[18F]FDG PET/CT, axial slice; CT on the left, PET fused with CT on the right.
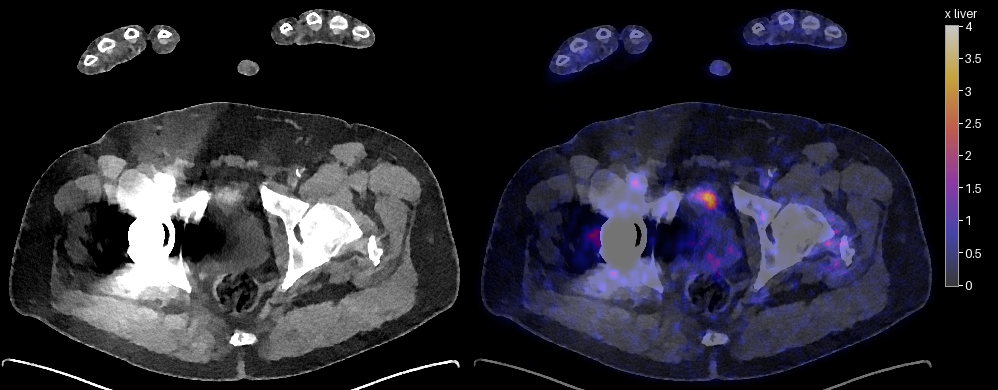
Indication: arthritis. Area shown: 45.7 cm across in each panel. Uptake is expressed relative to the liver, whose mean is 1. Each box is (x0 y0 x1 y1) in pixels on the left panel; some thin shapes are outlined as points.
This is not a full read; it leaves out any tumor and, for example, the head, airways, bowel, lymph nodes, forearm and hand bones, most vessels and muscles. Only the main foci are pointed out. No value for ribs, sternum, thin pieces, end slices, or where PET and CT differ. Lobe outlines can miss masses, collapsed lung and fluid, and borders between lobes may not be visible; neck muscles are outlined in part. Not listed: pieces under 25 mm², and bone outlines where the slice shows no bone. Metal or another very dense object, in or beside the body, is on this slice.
Pelvis.
[{"structure": "urinary bladder", "location": "(231 216 263 258) and (221 192 240 205)", "uptake": "peak uptake 3.0 times the liver's mean"}, {"structure": "left femoral artery", "location": "(296 167 306 177)"}, {"structure": "right femoral artery", "location": "(154 172 166 183)"}, {"structure": "left femoral vein", "location": "(287 172 296 186)"}, {"structure": "right femoral vein", "location": "(165 177 175 191)"}, {"structure": "left gluteus maximus", "location": "(265 267 413 357)", "uptake": "mean uptake 0.2 times the liver's"}, {"structure": "right gluteus maximus", "location": "(59 292 216 360)", "uptake": "mean uptake 0.2 times the liver's"}, {"structure": "left gluteus medius", "location": "(362 270 375 282)"}, {"structure": "right gluteus medius", "location": "(68 244 99 283)", "uptake": "mean uptake 0.3 times the liver's"}, {"structure": "left iliopsoas", "location": "(304 163 349 199)", "uptake": "mean uptake 0.2 times the liver's"}, {"structure": "right iliopsoas", "location": "(117 172 144 188)", "uptake": "mean uptake 0.2 times the liver's"}, {"structure": "left hip bone around the acetabulum", "location": "outline 262,187 309,204 304,212 306,216 293,227 293,236 299,243 332,255 286,289 282,288 282,283 290,259 287,230 284,223 265,208 260,192", "uptake": "mean uptake 0.4 times the liver's"}, {"structure": "right hip bone", "location": "(130 190 207 291)", "uptake": "mean uptake 0.4 times the liver's"}, {"structure": "coccyx or lowest sacrum", "location": "(231 332 255 345)"}, {"structure": "left femur", "location": "(300 202 383 265)", "uptake": "mean uptake 0.2 times the liver's"}, {"structure": "right femur", "location": "(128 209 164 267)", "uptake": "mean uptake 0.0 times the liver's"}]